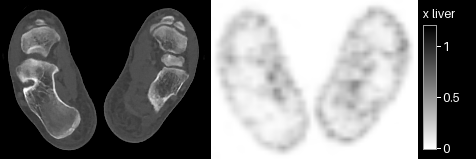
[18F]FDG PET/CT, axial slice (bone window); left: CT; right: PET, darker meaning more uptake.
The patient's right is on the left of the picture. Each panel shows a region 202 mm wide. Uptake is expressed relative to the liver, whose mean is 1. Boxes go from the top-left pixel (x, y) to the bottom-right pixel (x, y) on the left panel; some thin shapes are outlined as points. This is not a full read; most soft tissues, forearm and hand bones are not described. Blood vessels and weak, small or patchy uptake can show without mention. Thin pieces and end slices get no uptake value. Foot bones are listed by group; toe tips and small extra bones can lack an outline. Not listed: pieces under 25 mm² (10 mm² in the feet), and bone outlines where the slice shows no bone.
Ankle or foot level.
The left tarsal bones are at (145, 15) to (189, 115), mean uptake 0.1 times the liver's. Right tarsal bones, (18, 19) to (79, 138), mean uptake 0.1 times the liver's.